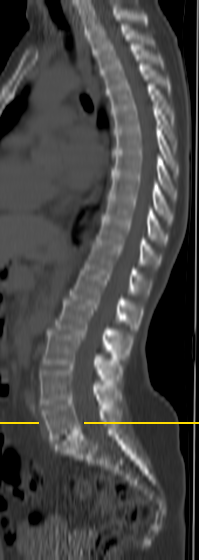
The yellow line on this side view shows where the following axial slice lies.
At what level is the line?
Level: L5.
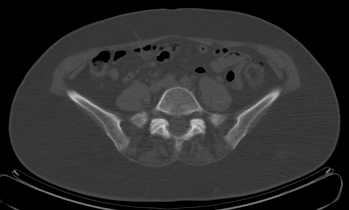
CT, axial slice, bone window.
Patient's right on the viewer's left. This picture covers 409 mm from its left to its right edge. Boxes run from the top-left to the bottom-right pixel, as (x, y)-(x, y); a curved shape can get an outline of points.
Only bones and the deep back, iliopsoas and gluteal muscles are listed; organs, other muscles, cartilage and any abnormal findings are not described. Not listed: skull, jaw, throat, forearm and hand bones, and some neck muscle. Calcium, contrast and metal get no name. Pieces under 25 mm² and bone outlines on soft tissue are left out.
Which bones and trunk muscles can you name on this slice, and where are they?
The L5 vertebra is at (156, 87)-(203, 115) and outline (192, 125) (196, 125) (201, 131) (184, 140) (180, 145) (180, 149) (176, 149) (173, 137) (180, 137) (186, 134) and (153, 125)-(169, 137). Left ilium at outline (276, 89) (280, 90) (277, 97) (253, 119) (245, 134) (232, 147) (225, 137) (237, 122) (238, 116). Right ilium: outline (69, 90) (119, 119) (120, 129) (128, 140) (124, 149) (117, 149) (103, 125) (70, 98) (67, 93). The sacrum is at (130, 113)-(146, 126) and (211, 115)-(225, 124) and (149, 118)-(168, 128) and (190, 118)-(205, 128). The left deep back muscles are at (185, 138)-(224, 163). Right deep back muscles at (131, 134)-(172, 165). The right gluteus medius is at (87, 113)-(99, 125). Left psoas at (199, 78)-(229, 109). Right psoas: (117, 83)-(148, 109).